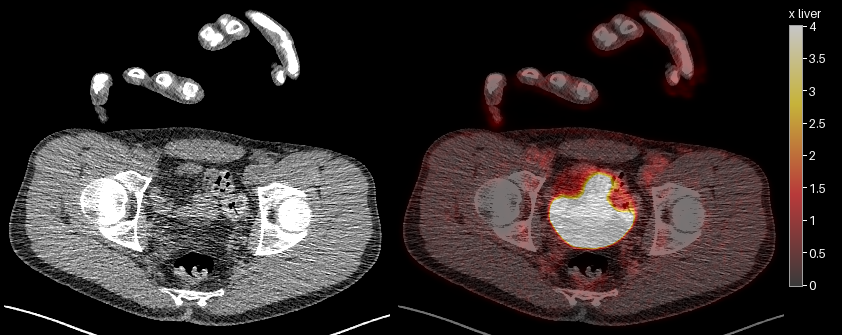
FDG PET/CT, axial view; left: CT; right: fused PET/CT.
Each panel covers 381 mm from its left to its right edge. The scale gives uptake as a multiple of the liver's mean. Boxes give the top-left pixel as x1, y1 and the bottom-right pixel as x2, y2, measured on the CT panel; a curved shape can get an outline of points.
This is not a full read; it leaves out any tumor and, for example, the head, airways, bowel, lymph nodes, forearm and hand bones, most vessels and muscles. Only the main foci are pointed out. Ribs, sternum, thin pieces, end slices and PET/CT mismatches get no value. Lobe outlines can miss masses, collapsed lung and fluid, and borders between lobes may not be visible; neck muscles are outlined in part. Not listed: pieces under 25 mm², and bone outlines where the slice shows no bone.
Pelvic level.
On this slice:
Left external iliac or femoral artery: x1=260 y1=157 x2=273 y2=169
Right external iliac or femoral artery: x1=133 y1=148 x2=145 y2=156
Left external iliac or femoral vein: x1=244 y1=165 x2=262 y2=184; mean uptake 0.9 times the liver's
Right external iliac or femoral vein: x1=144 y1=154 x2=155 y2=169
Left gluteus maximus: outline 352,241 363,241 356,263 334,280 245,311 220,311 215,307 237,285 278,265 313,258; mean uptake 0.2 times the liver's
Right gluteus maximus: outline 32,218 50,230 95,242 128,259 163,296 162,303 144,304 124,297 105,284 41,257 33,247 30,235; mean uptake 0.2 times the liver's
Left gluteus medius: x1=318 y1=176 x2=367 y2=252; mean uptake 0.3 times the liver's
Right gluteus medius: x1=27 y1=154 x2=65 y2=230; mean uptake 0.3 times the liver's
Left gluteus minimus: x1=307 y1=191 x2=333 y2=244; mean uptake 0.2 times the liver's
Right gluteus minimus: x1=61 y1=185 x2=83 y2=223
Left iliopsoas: x1=266 y1=154 x2=317 y2=183; mean uptake 0.2 times the liver's
Right iliopsoas: x1=89 y1=139 x2=137 y2=169; mean uptake 0.3 times the liver's
Left ilium and acetabulum: x1=256 y1=182 x2=310 y2=255; mean uptake 0.3 times the liver's
Right ilium and acetabulum: x1=99 y1=171 x2=151 y2=250; mean uptake 0.4 times the liver's
Sacrum: x1=161 y1=288 x2=223 y2=304
Left femur: x1=276 y1=198 x2=312 y2=230; mean uptake 0.1 times the liver's
Right femur: x1=80 y1=177 x2=127 y2=225; mean uptake 0.1 times the liver's
There is also increased uptake at x1=155 y1=172 x2=240 y2=248 (peak over 4 x liver, where the scale ends).